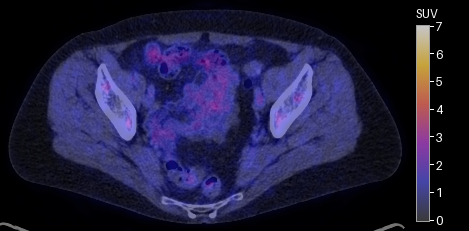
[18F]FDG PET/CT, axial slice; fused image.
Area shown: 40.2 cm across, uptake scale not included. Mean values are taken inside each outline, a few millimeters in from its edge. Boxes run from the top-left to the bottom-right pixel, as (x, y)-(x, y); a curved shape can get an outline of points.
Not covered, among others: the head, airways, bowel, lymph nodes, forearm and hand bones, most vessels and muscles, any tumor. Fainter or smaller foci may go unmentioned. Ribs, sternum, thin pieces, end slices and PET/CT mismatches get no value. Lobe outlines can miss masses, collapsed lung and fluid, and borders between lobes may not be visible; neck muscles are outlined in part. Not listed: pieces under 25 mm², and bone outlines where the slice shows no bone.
The slice passes through the pelvis.
| Structure | Location | Uptake |
|---|---|---|
| left external iliac artery | (253, 86)-(260, 95) | - |
| right external iliac artery | (148, 84)-(154, 94) | - |
| left external iliac vein | (253, 95)-(264, 109) | - |
| right external iliac vein | (142, 95)-(154, 108) | - |
| left gluteus maximus | outline (350, 132) (354, 143) (340, 157) (299, 169) (263, 194) (251, 194) (251, 186) (259, 176) (285, 153) | SUVmean 0.8 |
| right gluteus maximus | outline (56, 124) (81, 133) (137, 167) (157, 190) (158, 202) (147, 199) (123, 180) (62, 154) (54, 143) | SUVmean 0.8 |
| left gluteus medius | (290, 67)-(355, 145) | SUVmean 0.9 |
| right gluteus medius | outline (65, 63) (73, 64) (73, 94) (112, 143) (84, 129) (56, 123) (51, 117) (51, 86) (54, 75) | SUVmean 1.0 |
| left gluteus minimus | outline (324, 66) (329, 67) (326, 100) (317, 111) (295, 126) (296, 118) (315, 94) (316, 72) | SUVmean 1.0 |
| right gluteus minimus | outline (82, 61) (92, 69) (93, 97) (109, 119) (110, 128) (88, 109) (79, 92) (78, 72) | SUVmean 0.9 |
| left iliopsoas | (261, 49)-(314, 98) | SUVmean 1.0 |
| right iliopsoas | outline (98, 50) (106, 50) (124, 69) (143, 79) (144, 91) (137, 103) (131, 102) (114, 82) (96, 55) | SUVmean 1.2 |
| left ilium | (270, 64)-(312, 137) | SUVmean 1.4 |
| right ilium | (96, 64)-(135, 140) | SUVmean 1.3 |
| sacrum | outline (236, 193) (241, 193) (241, 199) (228, 200) (215, 210) (212, 217) (209, 211) (195, 211) (194, 217) (190, 217) (188, 210) (183, 206) (162, 202) (162, 196) (166, 196) (179, 203) (206, 206) (226, 200) | - |